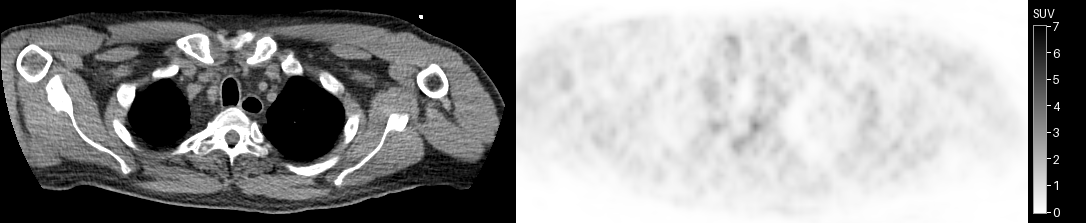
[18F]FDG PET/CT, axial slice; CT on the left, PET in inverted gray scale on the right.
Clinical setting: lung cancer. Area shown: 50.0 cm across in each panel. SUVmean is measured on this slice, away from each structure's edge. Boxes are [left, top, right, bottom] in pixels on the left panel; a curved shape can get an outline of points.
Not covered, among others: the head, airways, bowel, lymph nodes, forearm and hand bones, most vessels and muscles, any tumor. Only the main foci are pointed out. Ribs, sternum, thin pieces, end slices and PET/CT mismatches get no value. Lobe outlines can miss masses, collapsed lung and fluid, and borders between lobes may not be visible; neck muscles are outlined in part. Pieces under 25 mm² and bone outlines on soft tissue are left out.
The slice passes through the thoracic inlet.
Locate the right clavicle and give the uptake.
At [176, 34, 212, 63]; SUVmean 0.7.
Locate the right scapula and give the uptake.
Outline 56,76 60,77 70,98 77,127 91,141 120,158 127,171 122,170 110,153 86,141 69,115 56,110 50,103 46,87; SUVmean 0.9.
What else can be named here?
Left ribs: [281, 56, 302, 74] and [321, 75, 340, 94] and [345, 118, 357, 143] and [251, 124, 263, 142] and [288, 160, 334, 174]
Left clavicle: [247, 36, 276, 63]; SUVmean 0.8
Left upper lobe: [263, 76, 344, 160]; SUVmean 0.3
Left humerus: [417, 64, 448, 97]; SUVmean 0.8
Vertebrae (parts of two levels): [212, 107, 248, 128] and outline 234,126 247,126 250,142 267,150 267,154 261,157 241,151 231,162 229,153 220,146 197,154 194,151 203,141 211,141 215,132 223,127 228,127 223,140 229,149 233,149 241,137 232,128; SUVmean 1.0
Left scapula: outline 394,113 406,115 404,127 400,131 390,131 374,154 359,167 348,172 340,183 336,183 344,170 356,166 376,148 390,116; SUVmean 0.8
Sternum: [232, 33, 257, 49]
Left deep back muscles: [235, 155, 270, 183]; SUVmean 0.7
Right ribs: [154, 67, 177, 77] and [118, 87, 134, 108] and [115, 121, 134, 148] and outline 209,124 211,124 212,125 212,133 210,136 208,136 202,139 193,148 193,149 189,149 187,151 183,151 182,152 175,152 174,154 174,153 177,151 178,148 181,145 181,144 182,144 184,142 184,141 186,141 188,140 189,138 191,138 204,131 207,128
Right deep back muscles: [189, 150, 227, 182]; SUVmean 0.7
Right upper lobe: [129, 80, 188, 145]; SUVmean 0.4
Right humerus: [17, 44, 51, 82]; SUVmean 1.0